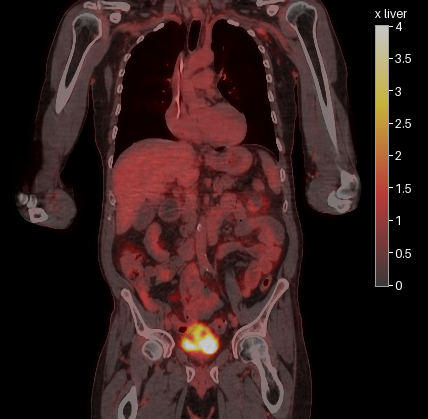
[18F]FDG PET/CT, coronal view; PET fused with CT.
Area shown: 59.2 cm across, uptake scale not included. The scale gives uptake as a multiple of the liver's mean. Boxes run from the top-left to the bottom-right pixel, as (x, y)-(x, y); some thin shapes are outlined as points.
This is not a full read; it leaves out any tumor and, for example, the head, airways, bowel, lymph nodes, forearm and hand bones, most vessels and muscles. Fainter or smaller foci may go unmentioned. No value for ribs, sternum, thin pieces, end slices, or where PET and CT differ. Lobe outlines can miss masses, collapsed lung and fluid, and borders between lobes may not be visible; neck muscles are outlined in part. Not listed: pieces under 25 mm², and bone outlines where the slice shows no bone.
The plane lies in the middle of the trunk.
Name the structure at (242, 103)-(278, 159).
Left lower lobe, mean uptake 0.2 times the liver's.
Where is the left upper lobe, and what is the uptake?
At (211, 21)-(267, 112); mean uptake 0.2 times the liver's.
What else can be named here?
Right iliac vein: (166, 321)-(170, 329)
Left ribs: (227, 21)-(237, 25) and (248, 31)-(254, 36) and (258, 45)-(264, 52) and (263, 60)-(269, 66) and (266, 75)-(271, 81) and (267, 91)-(272, 100) and (272, 111)-(276, 122) and (276, 138)-(281, 150) and (281, 168)-(284, 181) and (283, 201)-(286, 210)
Right iliopsoas: (137, 303)-(163, 329) and (131, 356)-(145, 380); mean uptake 0.2 times the liver's
Left ventricle: (199, 107)-(241, 140); mean uptake 0.9 times the liver's
Pancreas: (179, 199)-(196, 225) and (213, 177)-(234, 195) and (179, 229)-(184, 235); mean uptake 0.7 times the liver's
Pulmonary artery: (190, 69)-(213, 87); mean uptake 0.9 times the liver's
Right humerus: outline (83, 12) (95, 13) (100, 19) (101, 36) (90, 45) (72, 86) (71, 93) (60, 112) (56, 113) (57, 92) (73, 46) (73, 21) (76, 16) and (20, 195)-(27, 203); mean uptake 0.2 times the liver's
Right pubic bone: (186, 366)-(194, 381)
Stomach: (206, 148)-(251, 175); mean uptake 0.8 times the liver's
Left ilium and acetabulum: outline (279, 278) (284, 278) (287, 281) (287, 288) (275, 300) (269, 314) (266, 316) (266, 332) (264, 336) (252, 336) (245, 339) (242, 345) (237, 346) (237, 358) (235, 358) (232, 352) (234, 335) (239, 328) (252, 322) (261, 313) (264, 306) (270, 301); mean uptake 0.4 times the liver's
Left iliopsoas: outline (227, 274) (234, 278) (243, 305) (246, 308) (263, 299) (273, 286) (269, 301) (247, 323) (238, 321) (233, 311) (232, 302) (226, 288); mean uptake 0.2 times the liver's
Left humerus: outline (297, 0) (305, 1) (316, 10) (314, 34) (329, 89) (337, 153) (326, 126) (313, 75) (302, 49) (302, 44) (297, 32) (285, 18) (288, 7) (292, 1) and (336, 168)-(357, 198); mean uptake 0.1 times the liver's
Right scapula: (84, 1)-(97, 12) and (110, 10)-(119, 22); mean uptake 0.3 times the liver's
Right clavicle: (97, 0)-(129, 11); mean uptake 0.3 times the liver's
Left pubic bone: (209, 366)-(218, 383)
Aorta: (196, 217)-(206, 266) and (185, 53)-(213, 77) and (183, 86)-(201, 113); mean uptake 0.9 times the liver's
Left scapula: (267, 3)-(278, 15); mean uptake 0.4 times the liver's
Left femur: (239, 335)-(283, 412); mean uptake 0.2 times the liver's
Left common iliac artery: (206, 264)-(214, 274)
Right iliac artery: (165, 318)-(168, 321)
Liver: (114, 139)-(200, 235); here 1.0 times the whole liver's mean
Left iliac artery: (227, 314)-(232, 318)
Right atrium: (166, 101)-(197, 138); mean uptake 0.9 times the liver's
Right middle lobe: (120, 92)-(171, 119); mean uptake 0.2 times the liver's
Right ribs: (154, 23)-(163, 30) and (137, 35)-(143, 43) and (125, 54)-(130, 61) and (119, 69)-(125, 75) and (118, 84)-(121, 93) and (116, 104)-(119, 113) and (112, 126)-(117, 138) and (109, 155)-(112, 167) and (109, 190)-(114, 204)
Urinary bladder: (185, 328)-(215, 359); peak above 4 times the liver's mean, the top of the scale
Myocardium: outline (219, 103) (232, 104) (244, 114) (247, 129) (243, 140) (228, 146) (222, 146) (221, 144) (210, 143) (203, 137) (199, 122) (202, 123) (208, 134) (218, 141) (231, 141) (241, 134) (241, 119) (230, 107) (215, 106); mean uptake 0.7 times the liver's
Left clavicle: (257, 0)-(284, 5)
Right lower lobe: (114, 111)-(173, 163); mean uptake 0.1 times the liver's
Portal and splenic vein: (185, 195)-(194, 200) and (167, 179)-(173, 182) and (214, 193)-(217, 197)
Right upper lobe: (121, 23)-(184, 94); mean uptake 0.2 times the liver's
Right ventricle: (192, 132)-(202, 141)
Left iliac vein: (232, 316)-(237, 326)
Right gluteus minimus: (123, 303)-(133, 334); mean uptake 0.2 times the liver's
Right thyroid lobe: (184, 9)-(188, 17)
Right ilium and acetabulum: outline (122, 289) (127, 289) (130, 293) (131, 301) (136, 306) (147, 327) (151, 330) (164, 330) (172, 337) (174, 349) (167, 358) (164, 356) (164, 350) (161, 352) (155, 342) (137, 332) (130, 306) (120, 293); mean uptake 0.4 times the liver's
Right femur: (118, 385)-(137, 418) and (142, 340)-(161, 359); mean uptake 0.1 times the liver's
Gallbladder: (133, 204)-(155, 230); mean uptake 0.4 times the liver's
Left gluteus minimus: (268, 303)-(280, 348); mean uptake 0.2 times the liver's
Right common iliac artery: (200, 267)-(205, 276)
Spleen: (257, 152)-(278, 188); mean uptake 0.7 times the liver's
Left gluteus medius: (277, 293)-(291, 345); mean uptake 0.2 times the liver's
Inferior vena cava: (179, 142)-(191, 150)